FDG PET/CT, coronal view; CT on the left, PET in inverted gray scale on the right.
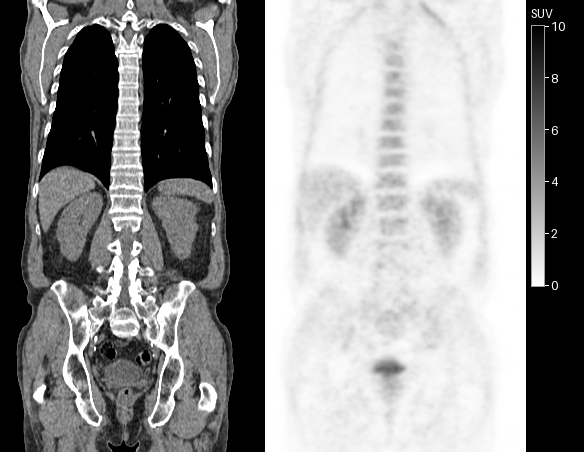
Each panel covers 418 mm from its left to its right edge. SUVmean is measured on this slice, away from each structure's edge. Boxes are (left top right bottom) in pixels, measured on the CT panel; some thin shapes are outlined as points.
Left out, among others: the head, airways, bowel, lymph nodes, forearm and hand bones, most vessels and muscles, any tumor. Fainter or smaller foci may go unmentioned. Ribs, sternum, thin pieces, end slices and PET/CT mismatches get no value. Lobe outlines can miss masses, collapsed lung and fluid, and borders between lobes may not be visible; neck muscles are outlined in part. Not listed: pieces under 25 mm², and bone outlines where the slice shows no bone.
The plane lies in the back part of the trunk.
Urinary bladder, (105 362 133 376), peak SUV 6.3 in this picture. Left kidney (152 195 197 256): SUVmean 2.3, above the liver. Right kidney (57 193 101 258): SUVmean 2.4, above the liver. Liver (38 169 94 230): SUVmean 1.7. The left lower lobe is at (141 66 211 190), SUVmean 0.4, well below the liver. The right lower lobe is at (40 81 117 187), SUVmean 0.4, well below the liver. The left upper lobe is at (142 24 197 93), SUVmean 0.6, well below the liver. Right upper lobe, (57 24 117 98), SUVmean 0.5, well below the liver. Spleen, (158 178 211 202), SUVmean 1.5, similar to the liver. Left deep back muscles (134 0 151 18): SUVmean 1.4. The right deep back muscles are at (107 0 125 18), SUVmean 1.4. Left gluteus maximus: (196 437 208 451). The right gluteus maximus is at (45 433 51 447). Left gluteus medius (181 293 220 382): SUVmean 0.7. The right gluteus medius is at (26 291 61 378), SUVmean 0.8. The left gluteus minimus is at (184 358 191 368). The right gluteus minimus is at (62 334 67 350) and (57 354 62 370). Left psoas, (142 210 161 265), SUVmean 0.9. Right psoas, (91 206 109 263), SUVmean 0.9. The right iliacus is at (73 289 80 299). Left hip bone outline 182,279 191,281 194,285 190,295 185,300 176,324 177,353 181,358 183,374 181,375 181,382 172,394 174,404 167,421 162,425 151,427 148,418 156,406 160,373 165,361 165,351 157,346 160,327 157,313 163,302 170,300 175,295 178,290 178,283: SUVmean 0.8. Right ilium, acetabulum and ischium, outline 59,279 66,283 67,307 73,311 81,304 86,306 87,318 89,319 89,335 81,355 89,377 92,404 96,412 101,416 98,425 87,423 78,412 76,401 74,400 76,394 64,380 63,366 69,350 70,324 57,299 57,294 51,288 53,283, SUVmean 0.7. Sacrum (88 294 157 344): SUVmean 1.4. Left femur, (198 383 215 412), SUVmean 0.2. The right femur is at (34 384 44 402). The left scapula is at outline 209,19 212,21 212,37 217,53 219,77 217,91 212,102 210,96 215,93 218,82 215,49 212,39 206,30 196,25 196,21 204,23 and (218 0 230 3), SUVmean 0.8. Right scapula outline 32,0 46,0 45,8 51,20 55,23 66,21 61,25 55,25 45,39 40,71 40,85 45,98 43,104 41,102 39,71 42,47 48,28 43,18 43,13 38,7 35,7: SUVmean 0.6. The vertebrae (parts of 17 levels) are at (127 0 132 8) and (123 11 136 20) and (107 17 125 29) and (132 19 150 29) and (116 34 138 52) and (118 54 137 68) and (118 69 137 83) and (118 86 137 100) and (116 101 138 115) and (114 118 138 132) and (112 135 139 151) and (111 154 141 168) and (109 173 142 190) and (109 195 141 213) and (112 216 140 230) and (107 240 120 254) and (131 240 141 254) and (109 255 122 284) and (128 259 153 284) and (96 266 101 271) and (98 278 120 295) and outline 137,279 140,281 140,288 144,291 149,287 155,287 155,290 148,293 137,292 132,297 129,293 128,287 132,287 137,282, SUVmean 2.5. The right ribs are at (91 17 106 25) and (68 24 84 38) and (112 34 117 42) and (59 47 67 57) and (54 66 61 76) and (51 83 58 93) and (49 101 54 113) and (45 122 50 136) and (38 150 44 162) and (33 182 37 196) and (36 223 39 233). Left ribs at outline 153,21 179,24 183,28 183,31 186,35 184,35 179,29 175,29 167,23 156,23 155,25 153,25 152,23 149,27 146,25 148,23 152,23 and (138 36 142 42) and (188 41 197 52) and (138 49 141 55) and (194 58 201 68) and (198 75 203 85) and (199 94 204 106) and (202 116 207 128) and (205 143 209 157) and (212 176 215 190) and (212 223 214 233).
On PET there is increased uptake at (77 214 79 217) and (77 219 83 228), in or next to the right kidney (brightest of these: peak SUV 4.8 in this picture).
There is a focus of increased uptake in the lower neck, left of the midline (peak SUV 3.1 in this picture), at (158 6 170 18).